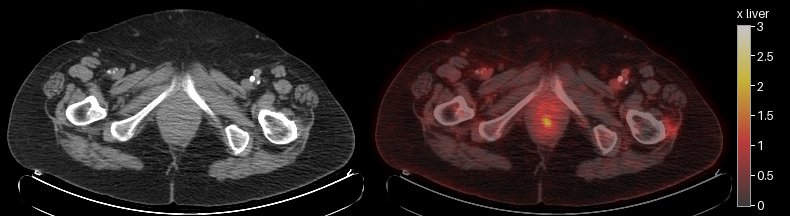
[18F]FDG PET/CT, transverse slice; left: CT; right: fused PET/CT.
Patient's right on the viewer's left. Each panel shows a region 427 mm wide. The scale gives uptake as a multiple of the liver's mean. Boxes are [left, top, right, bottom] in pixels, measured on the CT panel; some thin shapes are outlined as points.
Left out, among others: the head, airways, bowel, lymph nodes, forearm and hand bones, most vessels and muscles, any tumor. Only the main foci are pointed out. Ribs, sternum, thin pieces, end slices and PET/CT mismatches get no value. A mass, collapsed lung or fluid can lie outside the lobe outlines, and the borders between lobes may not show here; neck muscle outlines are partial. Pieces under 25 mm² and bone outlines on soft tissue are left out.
Pelvic level.
On this slice:
Left gluteus maximus: [211, 149, 297, 180]; mean uptake 0.2 times the liver's
Right gluteus maximus: [61, 134, 140, 168]; mean uptake 0.2 times the liver's
Left iliopsoas: [260, 93, 274, 107]
Right iliopsoas: [90, 86, 99, 96]
Left ischium: [225, 125, 248, 154]; mean uptake 0.4 times the liver's
Left pubic bone: outline 186,75 190,76 195,91 203,99 212,115 199,108 184,90 183,81
Right ischium and pubic bone: outline 174,79 178,83 177,88 135,125 128,139 122,141 112,135 111,125 114,122 136,115 156,99; mean uptake 0.4 times the liver's
Left femur: [258, 109, 297, 143]; mean uptake 0.2 times the liver's
Right femur: [66, 96, 105, 125]; mean uptake 0.4 times the liver's